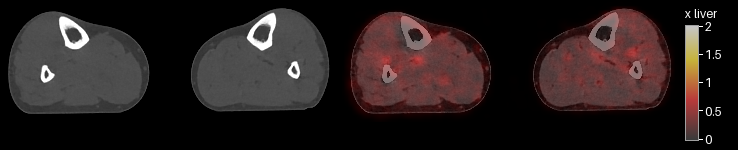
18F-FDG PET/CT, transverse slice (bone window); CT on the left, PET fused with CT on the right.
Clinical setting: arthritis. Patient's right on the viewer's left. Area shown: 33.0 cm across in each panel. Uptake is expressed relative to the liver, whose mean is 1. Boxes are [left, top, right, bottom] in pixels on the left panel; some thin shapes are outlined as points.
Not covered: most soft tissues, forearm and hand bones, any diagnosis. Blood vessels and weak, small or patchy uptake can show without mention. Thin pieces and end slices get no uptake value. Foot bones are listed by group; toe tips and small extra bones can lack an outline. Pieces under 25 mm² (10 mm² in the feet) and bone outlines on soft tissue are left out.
The slice passes through the lower legs.
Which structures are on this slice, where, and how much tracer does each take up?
[{"structure": "left fibula", "location": "[287, 60, 300, 78]"}, {"structure": "right fibula", "location": "[40, 63, 54, 82]"}, {"structure": "left tibia", "location": "[247, 11, 277, 50]", "uptake": "about 0.1 x liver"}, {"structure": "right tibia", "location": "[58, 16, 88, 50]", "uptake": "about 0.1 x liver"}]